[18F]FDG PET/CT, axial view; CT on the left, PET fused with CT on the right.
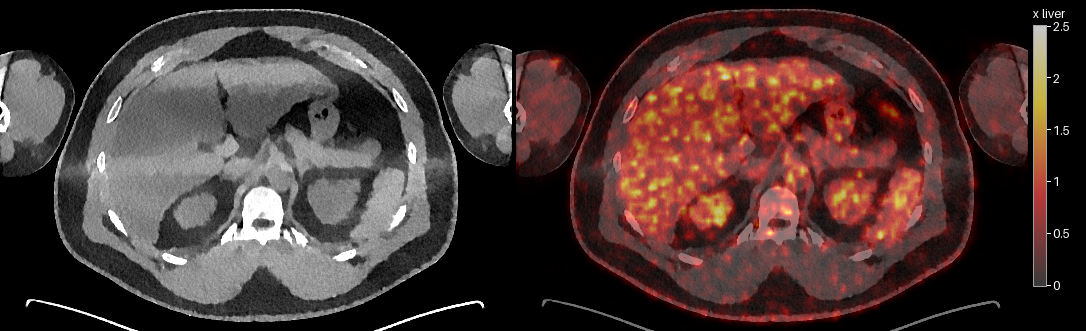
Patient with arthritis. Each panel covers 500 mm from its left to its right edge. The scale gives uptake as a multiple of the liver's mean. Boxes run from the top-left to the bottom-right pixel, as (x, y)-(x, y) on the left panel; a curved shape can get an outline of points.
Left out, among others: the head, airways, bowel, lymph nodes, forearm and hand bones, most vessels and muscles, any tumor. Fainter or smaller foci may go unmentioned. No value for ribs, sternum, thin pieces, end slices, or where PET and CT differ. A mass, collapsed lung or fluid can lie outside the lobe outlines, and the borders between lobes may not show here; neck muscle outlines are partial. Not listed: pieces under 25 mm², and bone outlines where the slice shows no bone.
Abdomen.
Anatomy and uptake:
Left adrenal: (295, 161)-(309, 175)
Right adrenal: (222, 176)-(235, 180)
Left kidney: (307, 178)-(361, 223)
Right kidney: (172, 191)-(217, 229); about 1.3 x liver
Liver: (107, 138)-(221, 241) and (169, 61)-(331, 134); here 1.0 times the whole liver's mean
Pancreas: (285, 127)-(378, 167); about 0.6 x liver
Spleen: (351, 168)-(404, 240); about 1.1 x liver
Stomach with its contents: (308, 99)-(338, 141); about 0.9 x liver
Aorta: (265, 164)-(291, 189); about 1.0 x liver
IVC: (222, 158)-(251, 177); about 0.5 x liver
Portal or splenic vein: (215, 138)-(238, 155) and (295, 148)-(303, 160); about 0.6 x liver
Left paraspinal muscles: (268, 242)-(356, 295); about 0.2 x liver
Right paraspinal muscles: (163, 242)-(257, 299); about 0.2 x liver
Left humerus: (505, 99)-(511, 123)
Right humerus: (0, 101)-(9, 131)
Vertebra: (233, 187)-(283, 246); about 0.7 x liver
Right ribs: (107, 97)-(122, 121) and (98, 153)-(103, 170) and (107, 209)-(126, 235) and (221, 224)-(236, 242) and (163, 254)-(185, 264)
Left ribs: (392, 88)-(407, 110) and (409, 142)-(414, 161) and (389, 205)-(405, 229) and (291, 229)-(307, 244) and (335, 250)-(356, 259)
On PET there is increased uptake at (200, 208)-(205, 213), in or next to the right kidney (up to 2.1 x liver).